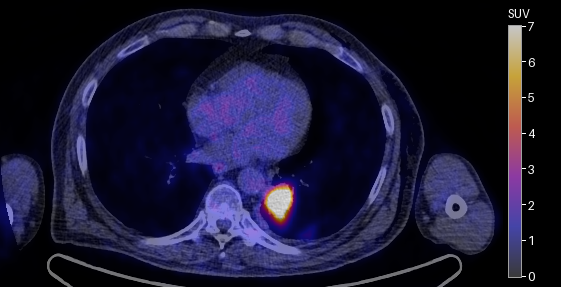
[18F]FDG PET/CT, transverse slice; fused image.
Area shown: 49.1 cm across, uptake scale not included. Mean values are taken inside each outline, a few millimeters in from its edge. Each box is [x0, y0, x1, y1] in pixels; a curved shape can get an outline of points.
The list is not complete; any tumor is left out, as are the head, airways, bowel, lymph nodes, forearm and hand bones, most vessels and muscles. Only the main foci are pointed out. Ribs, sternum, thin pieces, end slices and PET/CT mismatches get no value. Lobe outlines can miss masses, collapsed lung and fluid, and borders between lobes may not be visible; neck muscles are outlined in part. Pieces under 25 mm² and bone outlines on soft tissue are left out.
The slice passes through the chest.
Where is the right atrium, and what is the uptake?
At [184, 86, 231, 137]; mean SUV 1.4.
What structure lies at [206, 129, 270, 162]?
Left atrium, mean SUV 1.3.
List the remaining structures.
Lower lobe of the right lung: [87, 135, 213, 234]; mean SUV 0.4
Aorta: [237, 168, 265, 194]; mean SUV 1.6
Heart muscle: outline 288,78 302,80 310,88 314,100 313,119 302,142 293,151 274,157 269,152 290,140 301,124 304,114 301,92 289,88 265,110 241,111; mean SUV 0.9
Upper lobe of the left lung: [264, 44, 384, 153]; mean SUV 0.3
Left paraspinal muscles: [228, 242, 276, 264]; mean SUV 0.8
Left ventricle: [238, 89, 303, 150]; mean SUV 1.5
Left humerus: [446, 195, 466, 218]; mean SUV 0.5
Middle lobe of the right lung: [87, 38, 227, 142]; mean SUV 0.3
Vertebrae (parts of two levels): [206, 185, 254, 245] and [214, 234, 234, 247]; mean SUV 1.3
Right ribs: [117, 37, 148, 56] and [83, 80, 96, 107] and [77, 137, 85, 174] and outline 201,211 205,216 205,223 191,237 168,244 147,242 151,238 179,232 190,225
Right paraspinal muscles: [172, 238, 216, 259]; mean SUV 0.8
Left ribs: [334, 48, 362, 71] and [381, 105, 393, 134] and [369, 169, 385, 204] and outline 246,213 265,234 284,246 296,249 296,253 277,251 257,242 241,223
Lower lobe of the left lung: [274, 137, 384, 237]; mean SUV 0.4
Right ventricle: [217, 63, 287, 114]; mean SUV 1.3
There is a focus of increased uptake in the left lung field, in or next to the lower lobe of the left lung (peak above the display maximum of SUV 7), at [262, 183, 294, 225].